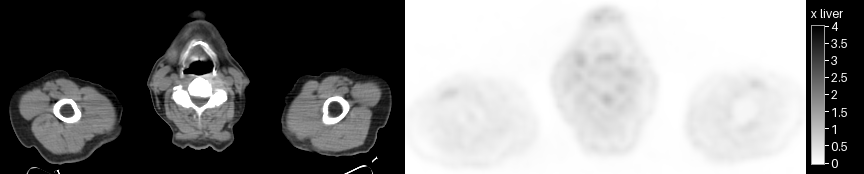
FDG PET/CT, axial view; left: CT; right: PET, darker meaning more uptake.
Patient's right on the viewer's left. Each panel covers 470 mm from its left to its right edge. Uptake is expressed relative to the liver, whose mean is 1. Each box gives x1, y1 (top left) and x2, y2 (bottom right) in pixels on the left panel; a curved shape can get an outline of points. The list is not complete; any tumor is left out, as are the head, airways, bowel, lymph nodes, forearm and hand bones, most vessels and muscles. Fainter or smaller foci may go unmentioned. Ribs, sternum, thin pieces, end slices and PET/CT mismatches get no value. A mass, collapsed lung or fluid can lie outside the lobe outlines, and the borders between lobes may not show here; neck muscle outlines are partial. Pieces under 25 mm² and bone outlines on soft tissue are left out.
The slice passes through the middle of the neck.
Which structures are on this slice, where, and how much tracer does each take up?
Left humerus x1=323 y1=96 x2=349 y2=123: mean uptake 0.2 times the liver's. Right humerus x1=53 y1=98 x2=79 y2=122: mean uptake 0.3 times the liver's. Cervical vertebrae (parts of two levels) at x1=189 y1=78 x2=209 y2=96 and x1=173 y1=86 x2=190 y2=106 and x1=205 y1=89 x2=210 y2=96 and outline 178,91 183,91 189,101 198,108 204,106 218,92 223,92 225,97 218,104 198,110 189,101 182,98.